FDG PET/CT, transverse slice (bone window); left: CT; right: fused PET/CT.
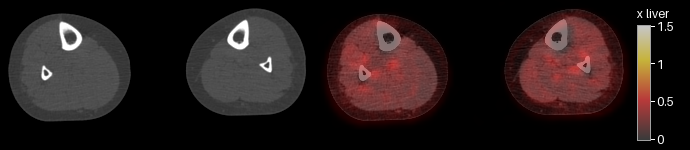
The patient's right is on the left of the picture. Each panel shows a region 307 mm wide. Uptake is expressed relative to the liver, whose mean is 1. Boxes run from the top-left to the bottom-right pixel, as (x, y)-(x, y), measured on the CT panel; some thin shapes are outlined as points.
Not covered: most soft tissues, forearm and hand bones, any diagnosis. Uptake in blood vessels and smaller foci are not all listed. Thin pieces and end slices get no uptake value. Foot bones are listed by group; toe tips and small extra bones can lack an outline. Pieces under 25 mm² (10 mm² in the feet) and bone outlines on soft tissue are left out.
Lower legs.
Anatomy and uptake:
Left fibula: (259, 56)-(272, 72)
Right fibula: (41, 65)-(52, 80)
Left tibia: (227, 19)-(249, 50); mean uptake 0.1 times the liver's
Right tibia: (58, 21)-(82, 51); mean uptake 0.1 times the liver's